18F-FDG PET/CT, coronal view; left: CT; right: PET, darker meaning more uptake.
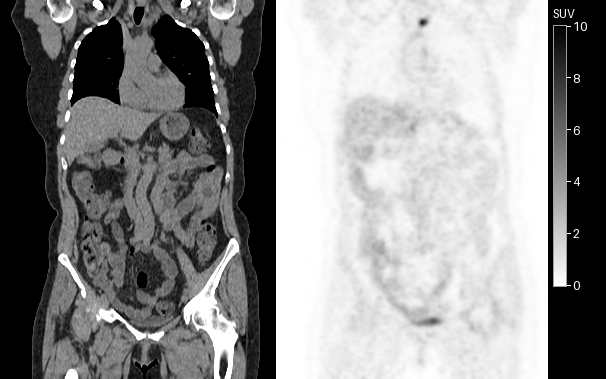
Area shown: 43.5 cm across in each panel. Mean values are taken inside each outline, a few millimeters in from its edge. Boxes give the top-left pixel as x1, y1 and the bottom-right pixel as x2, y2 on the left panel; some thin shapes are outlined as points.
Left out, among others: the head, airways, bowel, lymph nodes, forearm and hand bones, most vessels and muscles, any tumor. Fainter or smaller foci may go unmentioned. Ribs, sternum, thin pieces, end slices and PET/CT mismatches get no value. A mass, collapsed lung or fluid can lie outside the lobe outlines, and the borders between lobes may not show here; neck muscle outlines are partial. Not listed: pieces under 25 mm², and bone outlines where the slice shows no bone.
The plane lies in the middle of the trunk.
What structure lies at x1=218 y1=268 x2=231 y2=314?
Left gluteus minimus, SUVmean 0.9.
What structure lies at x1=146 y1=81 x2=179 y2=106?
Left ventricle, SUVmean 0.9.
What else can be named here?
Left pubic bone: x1=148 y1=330 x2=163 y2=340
Right lower lobe: x1=71 y1=101 x2=74 y2=104
Left thyroid lobe: x1=145 y1=6 x2=147 y2=10
Pulmonary artery: x1=147 y1=54 x2=159 y2=70; SUVmean 1.2
Urinary bladder: x1=125 y1=308 x2=170 y2=325; peak SUV 6.7 in this picture
Left common iliac artery: x1=143 y1=231 x2=152 y2=243
Pancreas: x1=123 y1=150 x2=138 y2=183 and x1=159 y1=146 x2=172 y2=160; SUVmean 1.2
Right external iliac or femoral vein: x1=103 y1=298 x2=107 y2=307
Left gluteus medius: x1=228 y1=253 x2=243 y2=314; SUVmean 1.0
Right thyroid lobe: x1=128 y1=0 x2=133 y2=14
Gallbladder: x1=87 y1=143 x2=104 y2=151
Right ribs: x1=98 y1=21 x2=107 y2=25 and x1=84 y1=28 x2=90 y2=35 and x1=75 y1=41 x2=79 y2=48 and x1=71 y1=60 x2=74 y2=67 and x1=70 y1=75 x2=72 y2=80 and x1=68 y1=90 x2=72 y2=98 and x1=65 y1=111 x2=69 y2=119 and x1=61 y1=135 x2=63 y2=142 and x1=61 y1=158 x2=66 y2=168
Right upper lobe: x1=75 y1=19 x2=121 y2=74; SUVmean 0.4
Right femur: x1=65 y1=368 x2=77 y2=378
Left femur: x1=191 y1=304 x2=236 y2=378; SUVmean 0.9
Right ventricle: x1=140 y1=98 x2=148 y2=108
Right humerus: x1=47 y1=0 x2=72 y2=22; SUVmean 0.5
Right external iliac or femoral artery: x1=101 y1=293 x2=105 y2=299
Right ilium: outline 61,253 65,253 67,260 74,268 83,287 84,297 81,294 80,287 73,279 70,270 59,260; SUVmean 1.2
Left ilium and acetabulum: outline 230,238 234,238 237,250 229,257 219,274 213,293 215,303 213,305 207,305 206,303 199,305 192,314 190,313 186,324 183,318 183,308 191,298 198,295 204,288 211,274 220,264; SUVmean 1.2
Liver: x1=64 y1=98 x2=159 y2=164; SUVmean 2.0
Left lower lobe: outline 205,96 213,96 217,115 209,108 204,108 203,106 185,106
Stomach: x1=159 y1=113 x2=188 y2=140; SUVmean 1.4
Right clavicle: x1=93 y1=0 x2=102 y2=8
Left humerus: x1=210 y1=0 x2=235 y2=20; SUVmean 0.5
Right middle lobe: x1=71 y1=71 x2=121 y2=102; SUVmean 0.4
Left external iliac artery: x1=183 y1=287 x2=186 y2=292
Left clavicle: x1=181 y1=0 x2=189 y2=7
Portal and splenic vein: x1=129 y1=148 x2=133 y2=151 and x1=158 y1=146 x2=161 y2=151 and x1=112 y1=133 x2=116 y2=136
Inferior vena cava: x1=134 y1=206 x2=142 y2=230
Left iliopsoas: outline 177,250 181,250 184,253 196,272 201,272 213,263 219,253 224,250 219,264 205,281 198,294 188,295 185,272; SUVmean 1.0
Right hip bone: outline 100,308 103,310 110,310 111,308 127,325 144,334 144,337 136,339 136,336 128,329 125,323 118,318 111,322 104,318 97,320 96,313; SUVmean 1.2
Myocardium: outline 157,75 172,75 184,86 184,102 176,110 159,112 150,108 146,92 158,107 172,107 180,98 180,90 177,84 172,80 155,80; SUVmean 0.9
Left upper lobe: x1=152 y1=15 x2=213 y2=104; SUVmean 0.4
Right common iliac artery: x1=129 y1=231 x2=146 y2=243
Right atrium: x1=117 y1=71 x2=144 y2=108; SUVmean 0.9
Right iliopsoas: x1=80 y1=278 x2=100 y2=309 and x1=73 y1=321 x2=90 y2=340; SUVmean 1.1
Right gluteus medius: x1=52 y1=278 x2=61 y2=299
Left external iliac or femoral vein: x1=181 y1=293 x2=187 y2=301
Left ribs: x1=175 y1=21 x2=184 y2=25 and x1=192 y1=28 x2=198 y2=35 and x1=204 y1=41 x2=208 y2=48 and x1=207 y1=56 x2=210 y2=65 and x1=210 y1=73 x2=214 y2=80 and x1=213 y1=84 x2=217 y2=93 and x1=216 y1=103 x2=219 y2=113 and x1=220 y1=124 x2=225 y2=130 and x1=227 y1=144 x2=229 y2=153 and x1=226 y1=173 x2=229 y2=177
Right gluteus minimus: x1=62 y1=266 x2=74 y2=297; SUVmean 0.7
Aorta: x1=125 y1=39 x2=151 y2=87 and x1=134 y1=161 x2=154 y2=230; SUVmean 1.2
Increased uptake in or close to the urinary bladder lies at x1=141 y1=317 x2=163 y2=324; peak SUV 6.7 in this picture.
Focal uptake in the lower neck or upper chest, near the midline, at x1=142 y1=19 x2=151 y2=27: peak SUV 8.5 in this picture.